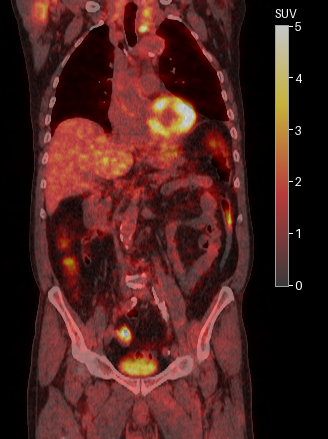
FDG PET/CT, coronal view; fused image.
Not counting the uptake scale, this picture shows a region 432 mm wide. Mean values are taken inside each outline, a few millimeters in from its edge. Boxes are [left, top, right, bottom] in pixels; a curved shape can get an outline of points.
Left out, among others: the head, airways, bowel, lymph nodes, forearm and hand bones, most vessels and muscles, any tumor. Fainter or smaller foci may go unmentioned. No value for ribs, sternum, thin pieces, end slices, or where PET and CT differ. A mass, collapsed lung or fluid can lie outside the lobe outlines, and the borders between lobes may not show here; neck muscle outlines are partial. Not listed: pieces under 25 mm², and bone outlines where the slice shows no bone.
The plane lies in the middle of the trunk.
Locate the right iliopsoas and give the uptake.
At [65, 304, 104, 352] and [67, 381, 81, 400]; SUVmean 1.0.
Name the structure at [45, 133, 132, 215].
Liver, SUVmean 2.0.
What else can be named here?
Right clavicle: [86, 2, 98, 12]; SUVmean 0.6
Myocardium: outline 166,96 176,96 182,99 193,109 195,114 195,121 190,134 174,145 159,145 145,125 145,122 153,124 158,129 158,132 168,139 176,137 187,127 189,114 177,102 165,102 161,106 154,106 157,99 165,98; SUVmean 2.9
Left iliac artery: [151, 281, 166, 318]; SUVmean 1.1
Right hip bone: outline 55,285 59,289 64,307 80,332 85,348 91,353 105,356 114,369 125,377 138,379 137,393 120,384 114,378 103,378 97,374 96,376 90,372 83,361 79,361 74,357 67,325 61,313 49,301 49,289; SUVmean 1.1
Right femur: [77, 364, 83, 372]
Vertebrae (parts of two levels): [126, 276, 136, 280] and [128, 283, 136, 286]
Right upper lobe: [55, 26, 111, 100]; SUVmean 0.4
Right middle lobe: [53, 94, 110, 117]; SUVmean 0.5
Left thyroid lobe: [135, 8, 144, 29]
Right iliac vein: [122, 287, 133, 295]
Pancreas: [97, 195, 111, 220] and [148, 171, 177, 181]; SUVmean 1.1
Left external iliac artery: [162, 347, 169, 354]
Portal and splenic vein: [89, 174, 100, 179] and [150, 180, 161, 187]
Left clavicle: [160, 0, 170, 5]
Left ventricle: [145, 103, 188, 138]; SUVmean 2.8
Right gluteus minimus: [53, 308, 66, 357]; SUVmean 0.8
Right gluteus medius: [37, 317, 53, 369]; SUVmean 0.8
Left gluteus medius: [222, 304, 237, 361]; SUVmean 0.8
Pulmonary artery: [138, 75, 158, 93]; SUVmean 1.1
Right ventricle: [140, 124, 156, 145]; SUVmean 1.3
Left hip bone: outline 177,356 178,358 180,356 191,358 191,369 186,374 181,374 176,378 163,380 160,384 150,389 146,395 142,395 142,390 140,389 142,387 142,379 157,375 174,362; SUVmean 1.1
Urinary bladder: [118, 362, 156, 376]; peak SUV 4.3 in this picture
Right thyroid lobe: [114, 0, 123, 23]; SUVmean 2.0
Right lower lobe: outline 64,109 97,113 106,118 110,127 103,128 99,123 87,117 67,117 55,126 51,134 51,116; SUVmean 0.5
Left ilium: outline 224,285 230,289 233,299 226,303 216,315 210,330 209,352 203,359 200,359 197,355 199,334 206,321 210,318; SUVmean 1.2
Right external iliac vein: [104, 326, 113, 344]; SUVmean 1.0
Left upper lobe: [156, 21, 227, 121]; SUVmean 0.5
Left external iliac or femoral vein: [171, 343, 177, 357]
Inferior vena cava: [117, 137, 132, 151] and [115, 244, 120, 258] and [124, 265, 129, 267]; SUVmean 1.6
Left gluteus minimus: [211, 315, 226, 365]; SUVmean 0.8
Left iliac vein: [134, 285, 149, 299]; SUVmean 1.5
Right iliac artery: [122, 296, 136, 310]; SUVmean 1.2
Right external iliac artery: [112, 330, 117, 337]
Left iliopsoas: outline 162,278 168,278 176,287 183,302 188,323 199,319 204,314 213,296 217,293 213,309 197,334 193,350 186,354 182,354 178,348 177,334 173,327 169,304 163,292 and [199, 373, 215, 395]; SUVmean 1.0
Aorta: [119, 69, 146, 115] and [119, 199, 137, 249] and [136, 36, 162, 55]; SUVmean 1.3
Left ribs: [167, 15, 180, 22] and [191, 32, 197, 38] and [202, 51, 210, 61] and [217, 71, 223, 82] and [222, 92, 225, 100] and [227, 111, 233, 119] and [230, 128, 235, 138] and [233, 150, 237, 162] and [235, 178, 237, 187] and [238, 214, 240, 218]
Stomach: [145, 154, 184, 170]; SUVmean 1.6
Right ribs: [90, 21, 102, 29] and [75, 39, 81, 46] and [62, 56, 68, 67] and [53, 77, 58, 87] and [49, 98, 54, 108] and [45, 116, 50, 125] and [44, 133, 50, 142] and [42, 154, 47, 164] and [41, 180, 45, 187] and [40, 208, 43, 217]
Right atrium: [107, 101, 141, 143]; SUVmean 1.2
Increased uptake in or close to the urinary bladder lies at [127, 368, 136, 372] and [149, 366, 150, 369]; brightest of these: peak SUV 4.3 in this picture.
A focus of increased uptake lies at the edge of the left thyroid lobe, at [139, 23, 147, 33]; peak above SUV 5, the top of the scale. Focal uptake in the lower neck or upper chest, left of the midline, next to the left thyroid lobe, at [143, 9, 149, 16]: peak SUV 3.4 in this picture. A focus of increased uptake lies at the level of the lower neck, 14 cm right of the midline, at [38, 4, 45, 18]; peak SUV 3.1 in this picture.
Further areas of uptake in the abdomen or pelvis: [120, 328, 128, 337]; peak above SUV 5, the top of the scale.